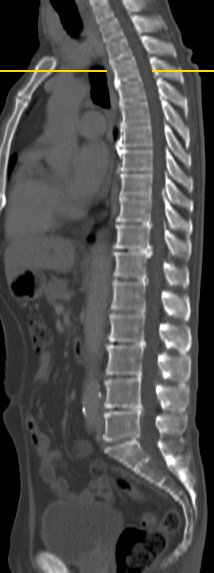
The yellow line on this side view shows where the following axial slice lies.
Level: T4.
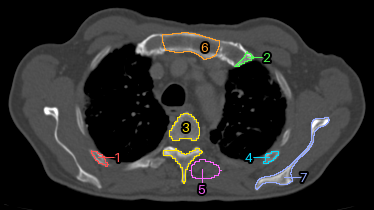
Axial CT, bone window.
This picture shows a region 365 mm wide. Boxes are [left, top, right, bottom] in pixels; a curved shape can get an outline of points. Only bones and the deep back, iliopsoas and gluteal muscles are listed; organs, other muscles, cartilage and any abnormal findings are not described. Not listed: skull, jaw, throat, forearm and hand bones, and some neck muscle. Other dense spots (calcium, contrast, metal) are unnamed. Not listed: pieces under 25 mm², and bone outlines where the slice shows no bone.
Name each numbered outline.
1: right 4th rib
2: left 1st rib
3: T4 vertebra
4: left 4th rib
5: left deep back muscles
6: sternum
7: left scapula
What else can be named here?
Part of T5: [151, 157, 164, 167] and [165, 147, 174, 149]
Left 2nd rib: [276, 73, 290, 96]
Left 3rd rib: [282, 130, 288, 144]
Right 2nd rib: [91, 48, 108, 69]
Right 3rd rib: [77, 108, 84, 133]
Right 5th rib: [129, 156, 151, 168]
Right scapula: outline 45,106 58,109 58,138 72,152 80,166 98,178 100,187 77,177 77,166 72,156 56,140 55,120 45,114
Right deep back muscles: [151, 161, 179, 181]